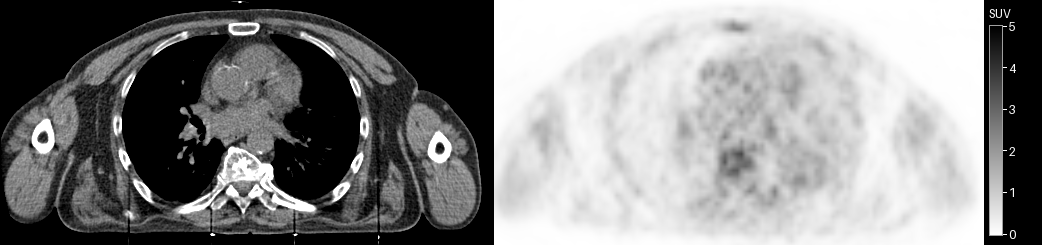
18F-FDG PET/CT, transverse slice; CT on the left, PET in inverted gray scale on the right.
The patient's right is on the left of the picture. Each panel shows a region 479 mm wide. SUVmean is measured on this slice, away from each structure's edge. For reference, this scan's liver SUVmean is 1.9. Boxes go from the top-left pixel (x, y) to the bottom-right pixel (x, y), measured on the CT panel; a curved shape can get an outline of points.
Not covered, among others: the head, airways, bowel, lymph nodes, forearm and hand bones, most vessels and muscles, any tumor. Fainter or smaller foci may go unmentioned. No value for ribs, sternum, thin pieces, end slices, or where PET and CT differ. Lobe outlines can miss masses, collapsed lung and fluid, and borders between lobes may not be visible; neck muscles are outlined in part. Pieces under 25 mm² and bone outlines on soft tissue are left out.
Chest.
Outlined structures:
- Left lower lobe: (272, 122) to (357, 199); SUVmean 1.3, below the liver
- Right lower lobe: (124, 131) to (223, 201); SUVmean 0.6, well below the liver
- Right middle lobe: (126, 95) to (197, 136); SUVmean 0.5, well below the liver
- Left upper lobe: (272, 35) to (359, 134); SUVmean 0.9, below the liver
- Right upper lobe: (123, 35) to (227, 138); SUVmean 0.4, well below the liver
- Myocardium: (271, 68) to (297, 101); SUVmean 1.5, below the liver
- Left atrium: (212, 100) to (270, 134); SUVmean 1.4, below the liver
- Aorta: (211, 66) to (247, 99) and (248, 129) to (273, 153); SUVmean 1.5, below the liver
- Junction of the right ventricular outflow tract and the main pulmonary artery: (238, 45) to (274, 76); SUVmean 1.2, below the liver
- Left deep back muscles: (249, 203) to (290, 222); SUVmean 0.9
- Right deep back muscles: (197, 203) to (236, 222); SUVmean 1.1
- Left humerus: (428, 130) to (450, 162); SUVmean 0.6
- Right humerus: (32, 118) to (54, 152); SUVmean 1.1
- Right scapula: (126, 212) to (132, 217)
- Sternum: (228, 23) to (258, 34)
- Vertebrae (parts of two levels): (221, 146) to (263, 182) and (249, 185) to (274, 208) and (226, 186) to (237, 194) and (212, 197) to (225, 208) and (235, 199) to (248, 211); SUVmean 2.6
- Right ribs: (152, 34) to (181, 54) and (121, 74) to (134, 96) and (114, 117) to (120, 134) and (120, 149) to (130, 170) and outline (219, 176) (224, 182) (224, 187) (205, 207) (178, 211) (178, 208) (211, 193) (218, 183) and (134, 180) to (153, 202)
- Left ribs: (309, 37) to (334, 57) and (351, 77) to (359, 96) and (360, 119) to (367, 138) and (351, 154) to (362, 173) and outline (269, 175) (272, 175) (271, 182) (276, 188) (313, 206) (313, 210) (300, 210) (275, 202) (260, 183) (263, 177) and (332, 183) to (348, 201)